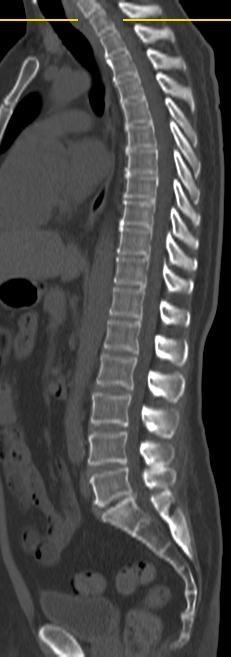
Sagittal CT along the spine; the yellow line, broken over the vertebra, marks the level of the next picture.
The line runs through the body of T1.
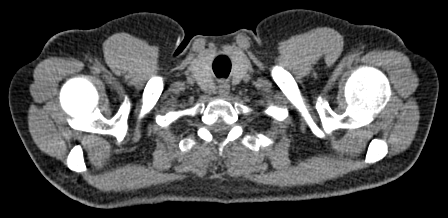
Axial CT, soft-tissue window.
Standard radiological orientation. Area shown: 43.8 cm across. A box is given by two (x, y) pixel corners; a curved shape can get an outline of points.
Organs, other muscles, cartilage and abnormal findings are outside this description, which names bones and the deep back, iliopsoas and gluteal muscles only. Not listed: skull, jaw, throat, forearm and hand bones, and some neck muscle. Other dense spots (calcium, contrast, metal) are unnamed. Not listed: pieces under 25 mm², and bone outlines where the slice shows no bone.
[{"structure": "T1", "location": "(202, 100)-(237, 122) and (219, 133)-(240, 150) and (198, 133)-(211, 139)"}, {"structure": "part of T2", "location": "(242, 136)-(258, 149) and (179, 139)-(194, 150) and (230, 127)-(241, 132) and (198, 128)-(211, 135)"}, {"structure": "left rib 1", "location": "(265, 107)-(286, 119) and (236, 105)-(247, 110)"}, {"structure": "left rib 2", "location": "(256, 135)-(269, 145)"}, {"structure": "right rib 1", "location": "(156, 105)-(202, 126)"}, {"structure": "left clavicle", "location": "outline (275, 66) (291, 76) (303, 108) (325, 136) (313, 132) (302, 110) (274, 79) (271, 71)"}, {"structure": "right clavicle", "location": "(141, 77)-(162, 116)"}, {"structure": "left humerus", "location": "(344, 66)-(390, 116)"}, {"structure": "right humerus", "location": "(59, 76)-(98, 118)"}, {"structure": "left scapula", "location": "(317, 99)-(375, 135) and (366, 139)-(387, 162)"}, {"structure": "right scapula", "location": "(67, 101)-(128, 141) and (67, 146)-(85, 171)"}, {"structure": "left paraspinal muscles", "location": "(225, 143)-(258, 173)"}, {"structure": "right paraspinal muscles", "location": "(182, 142)-(214, 170)"}]